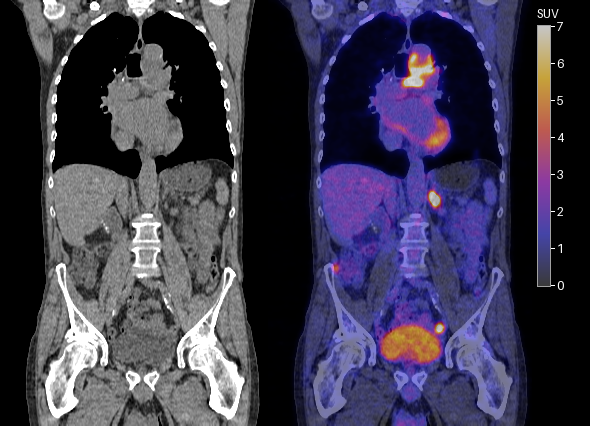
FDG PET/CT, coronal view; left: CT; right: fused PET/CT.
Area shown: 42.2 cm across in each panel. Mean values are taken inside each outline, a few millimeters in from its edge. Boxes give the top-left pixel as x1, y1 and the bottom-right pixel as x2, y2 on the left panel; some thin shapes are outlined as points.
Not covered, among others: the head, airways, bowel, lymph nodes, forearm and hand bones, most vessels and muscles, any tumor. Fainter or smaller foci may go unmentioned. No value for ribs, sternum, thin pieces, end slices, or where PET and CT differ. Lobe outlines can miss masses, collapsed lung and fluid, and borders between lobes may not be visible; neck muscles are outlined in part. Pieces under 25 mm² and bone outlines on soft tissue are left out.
The plane lies in the middle of the trunk.
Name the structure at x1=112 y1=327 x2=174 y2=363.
Urinary bladder, peak SUV 5.7 in this picture.
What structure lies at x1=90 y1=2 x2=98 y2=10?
Right clavicle.
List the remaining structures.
Left adrenal gland: x1=162 y1=186 x2=175 y2=198
Left atrium: x1=116 y1=99 x2=167 y2=144; SUVmean 1.9, similar to the liver
Right iliopsoas: outline 121,235 125,240 125,279 117,301 104,315 101,326 95,327 74,305 68,288 68,281 72,281 76,292 81,297 86,300 97,300 100,294 104,268 109,260 111,246 116,238; SUVmean 0.7
Left lower lobe: x1=155 y1=98 x2=233 y2=170; SUVmean 0.3, well below the liver
Myocardium: x1=159 y1=120 x2=183 y2=151; SUVmean 4.0, well above the liver
Left upper lobe: x1=142 y1=13 x2=222 y2=117; SUVmean 0.4, well below the liver
Right gluteus medius: x1=36 y1=280 x2=59 y2=359; SUVmean 0.7
Right gluteus minimus: x1=51 y1=297 x2=69 y2=354; SUVmean 0.7
Left iliac vein: x1=140 y1=278 x2=156 y2=288 and x1=174 y1=315 x2=179 y2=327
Left iliac artery: outline 156,280 164,283 165,288 167,289 167,296 175,314 166,307 165,300
Pulmonary artery: x1=109 y1=84 x2=137 y2=100 and x1=155 y1=77 x2=167 y2=83; SUVmean 1.9, similar to the liver
Left femur: x1=188 y1=343 x2=243 y2=419; SUVmean 0.8
Right middle lobe: x1=55 y1=99 x2=110 y2=157; SUVmean 0.4, well below the liver
Left ilium and acetabulum: outline 226,266 233,270 234,275 216,313 214,327 212,328 215,338 214,344 212,346 199,344 189,354 185,352 183,355 183,367 179,367 177,359 178,343 182,336 197,324 202,315 212,307 219,297; SUVmean 1.0
Liver: x1=53 y1=163 x2=119 y2=245; SUVmean 2.0
Right atrium: x1=114 y1=129 x2=132 y2=145; SUVmean 1.6, below the liver
Left pubic bone: x1=144 y1=370 x2=158 y2=389; SUVmean 1.3
Left gluteus minimus: x1=216 y1=302 x2=233 y2=354; SUVmean 0.8
Right iliac artery: x1=119 y1=285 x2=132 y2=301 and x1=112 y1=304 x2=119 y2=314
Left gluteus medius: x1=227 y1=283 x2=245 y2=352; SUVmean 0.6
Right femur: x1=45 y1=342 x2=96 y2=417; SUVmean 0.8
Right lower lobe: x1=52 y1=124 x2=139 y2=177; SUVmean 0.3, well below the liver
Right pubic bone: x1=126 y1=370 x2=139 y2=389; SUVmean 1.2
Aorta: x1=138 y1=158 x2=156 y2=207 and x1=144 y1=45 x2=162 y2=68; SUVmean 1.6, below the liver
Spleen: x1=215 y1=178 x2=228 y2=204
Stomach: x1=162 y1=161 x2=210 y2=190; SUVmean 0.4; within 1 cm of its outline or inside it: peak above SUV 7, the top of the scale
Vertebrae (parts of six levels): x1=127 y1=0 x2=153 y2=7 and x1=133 y1=9 x2=143 y2=16 and x1=142 y1=214 x2=151 y2=217 and x1=132 y1=223 x2=159 y2=241 and x1=132 y1=248 x2=159 y2=267 and x1=138 y1=274 x2=145 y2=277; SUVmean 1.6
Left iliopsoas: outline 166,227 181,251 183,262 186,265 190,297 210,295 217,285 221,283 220,292 214,303 188,329 180,326 178,315 166,288 166,242 164,237; SUVmean 0.7
Inferior vena cava: x1=115 y1=176 x2=127 y2=217 and x1=121 y1=137 x2=133 y2=149; SUVmean 2.1, similar to the liver
Right iliac vein: x1=105 y1=315 x2=111 y2=326
Left ventricle: x1=162 y1=126 x2=170 y2=140
Right humerus: x1=43 y1=0 x2=64 y2=18; SUVmean 0.8
Right ilium and acetabulum: outline 60,263 64,265 66,286 73,305 96,328 106,342 108,359 104,365 100,363 100,353 97,350 95,352 92,346 81,342 73,344 67,341 65,337 67,330 71,327 71,323 68,306 60,288 56,271 56,266; SUVmean 1.0
Left humerus: x1=209 y1=0 x2=228 y2=5
Left ribs: x1=169 y1=11 x2=183 y2=18 and x1=196 y1=26 x2=204 y2=33 and x1=209 y1=43 x2=214 y2=50 and x1=216 y1=62 x2=221 y2=70 and x1=220 y1=81 x2=226 y2=87 and x1=224 y1=99 x2=228 y2=110 and x1=226 y1=120 x2=230 y2=132 and x1=230 y1=143 x2=235 y2=153 and x1=231 y1=171 x2=235 y2=181 and x1=229 y1=206 x2=233 y2=217
Pancreas: x1=187 y1=195 x2=200 y2=205
Right common iliac vein: x1=126 y1=274 x2=133 y2=284
Left clavicle: x1=176 y1=0 x2=181 y2=1
Right ribs: x1=91 y1=15 x2=104 y2=23 and x1=74 y1=36 x2=81 y2=42 and x1=62 y1=56 x2=66 y2=65 and x1=55 y1=75 x2=59 y2=83 and x1=51 y1=94 x2=56 y2=102 and x1=52 y1=114 x2=56 y2=123 and x1=51 y1=131 x2=55 y2=140 and x1=50 y1=150 x2=54 y2=160 and x1=48 y1=176 x2=52 y2=187 and x1=50 y1=206 x2=54 y2=215
Right upper lobe: x1=56 y1=13 x2=137 y2=112; SUVmean 0.4, well below the liver
An area of increased uptake lies in the chest, left of the midline, next to the aorta and the left upper lobe, covering x1=132 y1=53 x2=171 y2=87; peak above SUV 7, the top of the scale.
There is increased uptake at x1=160 y1=191 x2=172 y2=207 (peak above SUV 7, the top of the scale).